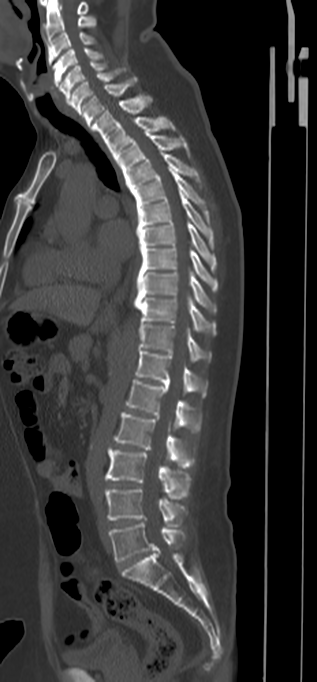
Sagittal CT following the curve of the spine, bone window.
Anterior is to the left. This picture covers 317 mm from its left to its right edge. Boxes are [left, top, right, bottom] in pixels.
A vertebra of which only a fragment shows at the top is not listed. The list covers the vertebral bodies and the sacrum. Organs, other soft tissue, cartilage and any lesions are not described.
Vertebral levels from the top down:
C2: [44, 0, 63, 39] (cut by the top edge)
C3: [47, 34, 69, 58]
C4: [56, 51, 76, 70]
C5: [61, 68, 82, 91]
C6: [70, 85, 90, 106]
C7: [82, 99, 102, 118]
T1: [93, 113, 117, 135]
T2: [106, 129, 128, 153]
T3: [118, 145, 142, 167]
T4: [131, 162, 154, 185]
T5: [137, 182, 164, 203]
T6: [142, 202, 170, 224]
T7: [142, 225, 174, 243]
T8: [143, 248, 175, 269]
T9: [143, 273, 176, 294]
T10: [140, 298, 175, 320]
T11: [140, 323, 174, 349]
T12: [137, 353, 170, 381]
L1: [127, 382, 161, 411]
L2: [118, 415, 154, 447]
L3: [108, 450, 145, 479]
L4: [107, 490, 141, 519]
L5: [111, 525, 148, 559]
Sacrum and coccyx: [122, 548, 222, 669]